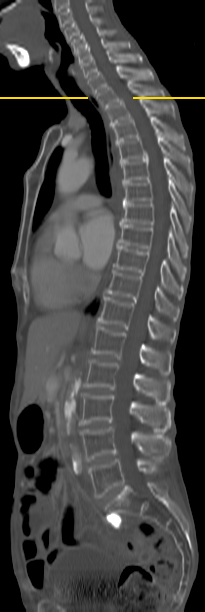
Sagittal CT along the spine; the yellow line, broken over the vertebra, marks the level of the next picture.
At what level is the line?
The line runs through the body of T2.
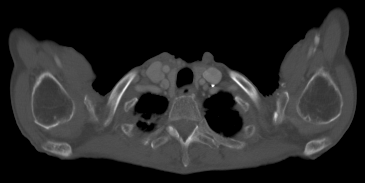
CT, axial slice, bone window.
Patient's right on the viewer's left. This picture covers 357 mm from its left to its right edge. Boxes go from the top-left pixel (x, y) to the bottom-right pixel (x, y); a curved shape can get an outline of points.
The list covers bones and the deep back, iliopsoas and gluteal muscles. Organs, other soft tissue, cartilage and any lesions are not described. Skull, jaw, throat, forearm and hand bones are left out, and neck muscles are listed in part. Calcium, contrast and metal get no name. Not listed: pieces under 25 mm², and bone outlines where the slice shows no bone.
On this slice:
T2 vertebra: (169, 95) to (201, 120) and (183, 158) to (187, 165)
Part of T3: (185, 126) to (218, 148) and (151, 137) to (168, 148) and (169, 126) to (182, 142)
Left 1st rib: (235, 97) to (248, 109)
Left 2nd rib: (245, 126) to (254, 136)
Left 3rd rib: outline (204, 119) (207, 127) (219, 136) (241, 141) (244, 145) (241, 148) (232, 148) (219, 143) (204, 129) (202, 124)
Right 1st rib: (125, 98) to (136, 111)
Right 2nd rib: (122, 124) to (133, 136)
Right 3rd rib: (144, 138) to (154, 144)
Left clavicle: outline (230, 71) (239, 74) (251, 84) (259, 98) (258, 106) (230, 76)
Right clavicle: outline (132, 71) (136, 71) (135, 76) (123, 92) (110, 120) (102, 125) (103, 120) (109, 115) (107, 104) (113, 90)
Left humerus: (296, 66) to (342, 125)
Right humerus: (31, 70) to (75, 129)
Left scapula: (271, 92) to (302, 126) and (304, 137) to (329, 155)
Right scapula: (44, 141) to (71, 157) and (77, 96) to (102, 125)
Left deep back muscles: (191, 144) to (213, 162)
Right deep back muscles: (157, 141) to (179, 162)